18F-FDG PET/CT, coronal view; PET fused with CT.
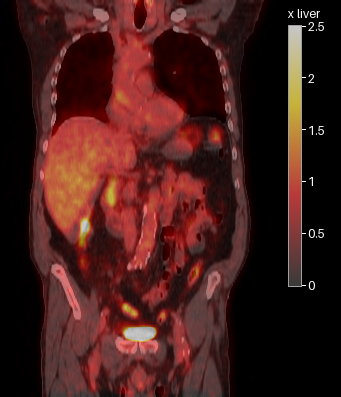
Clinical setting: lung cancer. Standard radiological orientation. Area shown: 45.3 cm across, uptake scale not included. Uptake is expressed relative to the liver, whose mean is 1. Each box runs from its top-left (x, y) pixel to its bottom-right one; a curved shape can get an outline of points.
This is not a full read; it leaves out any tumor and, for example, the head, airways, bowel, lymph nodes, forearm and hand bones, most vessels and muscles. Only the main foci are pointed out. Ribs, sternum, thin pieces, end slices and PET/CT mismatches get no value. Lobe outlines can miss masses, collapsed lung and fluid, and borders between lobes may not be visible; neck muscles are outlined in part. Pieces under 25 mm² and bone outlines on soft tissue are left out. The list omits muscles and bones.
The plane lies in the middle of the trunk.
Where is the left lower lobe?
At (218, 113) to (225, 121).
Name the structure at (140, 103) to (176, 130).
Left ventricle, mean uptake 0.8 times the liver's.
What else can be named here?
Left external iliac or femoral vein: (173, 325) to (182, 355); mean uptake 0.7 times the liver's
Right external iliac artery: (101, 309) to (108, 315)
Right atrium: (105, 97) to (140, 133); mean uptake 0.8 times the liver's
Right external iliac or femoral vein: (99, 316) to (105, 330)
Left upper lobe: (153, 31) to (224, 115); mean uptake 0.2 times the liver's
Right upper lobe: (56, 31) to (113, 96); mean uptake 0.3 times the liver's
Pancreas: (123, 184) to (135, 199) and (163, 169) to (176, 180); mean uptake 0.7 times the liver's
Right lower lobe: (53, 119) to (62, 130)
Left thyroid lobe: (143, 6) to (155, 30); mean uptake 0.7 times the liver's
Inferior vena cava: (122, 203) to (135, 252) and (118, 131) to (130, 143)
Pulmonary artery: (136, 75) to (151, 93); mean uptake 0.8 times the liver's
Liver: (45, 119) to (135, 243); mean uptake on this slice 1.1 times the whole liver's mean outside the focus
Aorta: (113, 50) to (148, 112) and (136, 203) to (156, 258); mean uptake 0.9 times the liver's
Right thyroid lobe: (124, 0) to (134, 30); mean uptake 0.7 times the liver's
Urinary bladder: (122, 331) to (152, 340); peak above 2.5 times the liver's mean, the top of the scale
Left external iliac or femoral artery: outline (172, 313) (175, 313) (175, 315) (179, 316) (181, 319) (184, 337) (187, 341) (187, 355) (184, 355) (182, 334)
Myocardium: outline (153, 97) (171, 97) (182, 109) (182, 124) (179, 125) (175, 133) (170, 133) (169, 137) (150, 137) (150, 134) (144, 130) (141, 116) (142, 119) (148, 122) (153, 131) (168, 131) (177, 121) (177, 113) (173, 106) (169, 102) (149, 102)
Right common iliac artery: (128, 259) to (139, 271)
Stomach: (159, 138) to (192, 158); mean uptake 0.5 times the liver's
Left common iliac artery: (139, 259) to (145, 268)
Right middle lobe: (56, 94) to (108, 121); mean uptake 0.4 times the liver's
Portal and splenic vein: (105, 169) to (124, 174) and (158, 172) to (162, 174)
There is a focus of increased uptake at the edge of the liver (peak above 2.5 times the liver's mean, the top of the scale), at (81, 219) to (88, 237).